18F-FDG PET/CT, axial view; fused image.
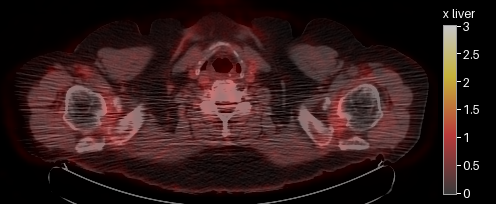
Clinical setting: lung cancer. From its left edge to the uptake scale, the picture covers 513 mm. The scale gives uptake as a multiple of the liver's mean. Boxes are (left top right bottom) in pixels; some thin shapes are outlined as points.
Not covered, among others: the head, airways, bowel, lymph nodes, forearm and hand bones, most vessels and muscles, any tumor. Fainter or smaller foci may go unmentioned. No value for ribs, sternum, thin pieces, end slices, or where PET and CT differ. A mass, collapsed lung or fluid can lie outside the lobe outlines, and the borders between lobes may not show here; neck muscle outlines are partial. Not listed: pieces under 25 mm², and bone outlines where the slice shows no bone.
Level of the lower cervical spine.
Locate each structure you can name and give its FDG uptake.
Left deep back muscles (part), (233 118 253 138), mean uptake 0.4 times the liver's. Right deep back muscles (part) (193 116 214 138): mean uptake 0.3 times the liver's. Left clavicle (300 109 333 144): mean uptake 0.4 times the liver's. Right clavicle, (108 107 141 143), mean uptake 0.4 times the liver's. The left humerus is at (338 84 382 130), mean uptake 0.1 times the liver's. Right humerus, (63 86 105 133), mean uptake 0.2 times the liver's. The left scapula is at (339 134 367 148), mean uptake 0.3 times the liver's. Right scapula, (76 134 104 151), mean uptake 0.3 times the liver's. Cervical vertebrae (parts of two levels) (207 81 247 103) and (200 102 213 107) and outline 207,104 214,105 219,113 231,113 240,105 248,104 250,107 247,113 235,113 227,120 225,135 223,121 215,113 203,110 202,107: mean uptake 0.5 times the liver's.